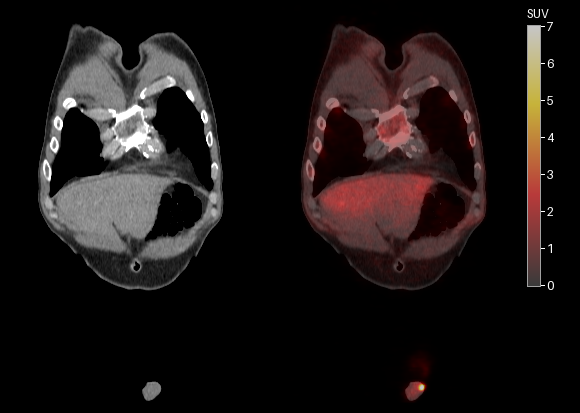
PET/CT with FDG, coronal view; left: CT; right: fused PET/CT.
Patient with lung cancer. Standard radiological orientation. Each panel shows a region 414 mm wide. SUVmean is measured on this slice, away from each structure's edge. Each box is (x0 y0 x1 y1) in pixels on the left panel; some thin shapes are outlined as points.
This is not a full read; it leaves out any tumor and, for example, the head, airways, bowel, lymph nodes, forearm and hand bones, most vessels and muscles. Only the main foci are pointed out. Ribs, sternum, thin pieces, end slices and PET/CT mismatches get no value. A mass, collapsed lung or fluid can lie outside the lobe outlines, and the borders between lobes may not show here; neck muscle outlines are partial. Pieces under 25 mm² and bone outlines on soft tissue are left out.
The plane lies in the front part of the trunk.
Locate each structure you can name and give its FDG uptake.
Structures:
- Liver: (56 174 172 242); SUVmean about 1.4
- Right lower lobe: (49 172 73 194)
- Right middle lobe: (53 109 105 175); SUVmean about 0.3
- Left upper lobe: (154 88 212 187); SUVmean about 0.3
- Sternum: (112 104 147 150)
- Right ribs: (64 98 75 110) and (54 118 62 131) and (50 137 57 152) and (43 160 50 178)
- Left ribs: (168 77 174 85) and (186 91 193 101) and (201 111 206 124) and (206 134 211 147) and (211 163 216 168)